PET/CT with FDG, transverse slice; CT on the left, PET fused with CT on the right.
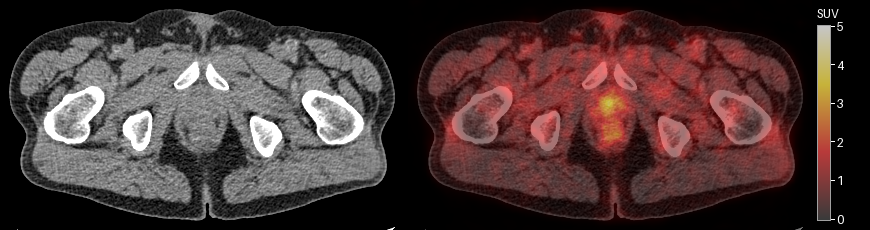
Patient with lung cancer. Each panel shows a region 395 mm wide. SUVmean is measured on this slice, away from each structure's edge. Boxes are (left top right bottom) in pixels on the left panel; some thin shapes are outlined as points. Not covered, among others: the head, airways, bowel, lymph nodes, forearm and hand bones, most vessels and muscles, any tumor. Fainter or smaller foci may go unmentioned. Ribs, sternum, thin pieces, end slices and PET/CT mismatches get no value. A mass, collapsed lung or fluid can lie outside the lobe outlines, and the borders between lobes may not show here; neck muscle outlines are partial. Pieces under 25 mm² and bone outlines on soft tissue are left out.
Pelvic level.
The left gluteus maximus is at (227 146 373 201), SUVmean about 0.6. The right gluteus maximus is at (38 144 186 200), SUVmean about 0.5. Left iliopsoas (304 69 328 86): SUVmean about 0.9. Right iliopsoas, (76 59 108 81), SUVmean about 0.8. Left ischium, (250 116 280 157), SUVmean about 0.9. The left pubic bone is at (206 62 228 92), SUVmean about 1.2. Right ischium (123 112 151 151): SUVmean about 1.2. Right pubic bone, (175 62 199 89), SUVmean about 1.4. The left femur is at (302 89 363 144), SUVmean about 0.8. Right femur, (44 86 104 143), SUVmean about 0.7.